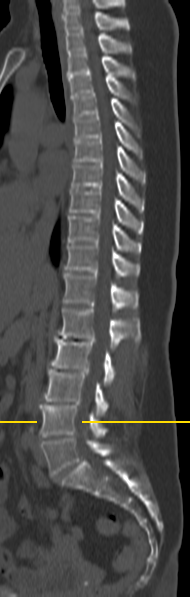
The yellow line on this side view shows where the following axial slice lies.
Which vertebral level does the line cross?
The line runs through the body of L4.
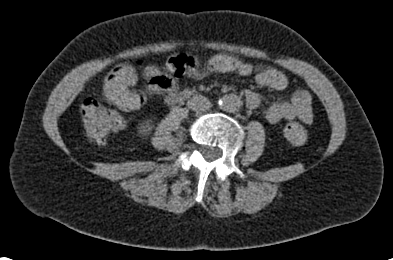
CT, axial slice, soft-tissue window.
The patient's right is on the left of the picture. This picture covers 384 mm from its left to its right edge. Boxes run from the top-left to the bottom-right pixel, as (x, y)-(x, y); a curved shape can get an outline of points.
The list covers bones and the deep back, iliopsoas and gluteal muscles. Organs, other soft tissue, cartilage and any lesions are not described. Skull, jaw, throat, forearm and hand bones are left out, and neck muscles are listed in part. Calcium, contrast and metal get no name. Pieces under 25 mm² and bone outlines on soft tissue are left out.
L4 vertebra: (182, 113)-(242, 201). The part of L5 is at (177, 153)-(185, 161). Left deep back muscles: (208, 179)-(272, 215). Right deep back muscles: (125, 167)-(195, 210). Left psoas: (243, 122)-(264, 163). Right psoas: (151, 108)-(184, 149).